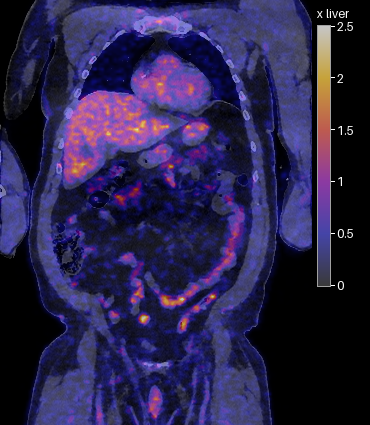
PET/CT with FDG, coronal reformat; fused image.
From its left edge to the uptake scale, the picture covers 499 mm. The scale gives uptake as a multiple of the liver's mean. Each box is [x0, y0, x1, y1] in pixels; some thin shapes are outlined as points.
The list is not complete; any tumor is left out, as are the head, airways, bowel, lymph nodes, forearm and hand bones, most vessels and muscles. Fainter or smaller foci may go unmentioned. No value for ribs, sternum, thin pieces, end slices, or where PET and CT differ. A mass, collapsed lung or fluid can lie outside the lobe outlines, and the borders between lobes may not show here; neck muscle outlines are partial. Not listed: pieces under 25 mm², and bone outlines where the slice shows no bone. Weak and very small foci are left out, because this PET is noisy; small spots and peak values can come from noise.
The plane lies in the front part of the trunk.
| Structure | Location | Uptake |
|---|---|---|
| bladder | [142, 342, 153, 349] | - |
| liver | [63, 90, 186, 188] and [157, 144, 167, 146] | here 1.0 times the whole liver's mean |
| lower lobe of the left lung | [235, 102, 238, 105] | - |
| middle lobe of the right lung | [79, 61, 134, 98] | about 0.2 x liver |
| upper lobe of the left lung | [168, 35, 238, 103] | about 0.3 x liver |
| upper lobe of the right lung | [93, 32, 153, 64] | about 0.2 x liver |
| stomach with its contents | [138, 144, 171, 166] and [182, 121, 207, 144] | about 0.8 x liver |
| heart muscle | [169, 67, 210, 111] | about 0.6 x liver |
| right atrium | [130, 67, 150, 100] | about 0.9 x liver |
| left ventricle | [179, 72, 204, 104] | about 0.9 x liver |
| right ventricle | [148, 54, 184, 110] | about 0.9 x liver |
| left pubic bone near the pubic tubercle | [157, 361, 168, 368] | - |
| right pubic bone near the pubic tubercle | [142, 361, 150, 365] | - |
| left clavicle | [179, 15, 181, 19] | - |
| sternum | [141, 15, 178, 33] | - |
| right ribs | [115, 30, 125, 36] and [103, 42, 109, 49] and [89, 56, 95, 63] and [82, 70, 88, 78] and [74, 89, 81, 96] and [65, 109, 71, 118] and [59, 139, 62, 148] and [56, 164, 61, 173] | - |
| left ribs | [184, 24, 190, 31] and [199, 32, 208, 39] and [216, 45, 222, 51] and [226, 60, 232, 66] and [232, 75, 238, 81] and [238, 91, 243, 100] and [243, 110, 248, 119] and [250, 142, 254, 150] and [252, 171, 257, 180] | - |